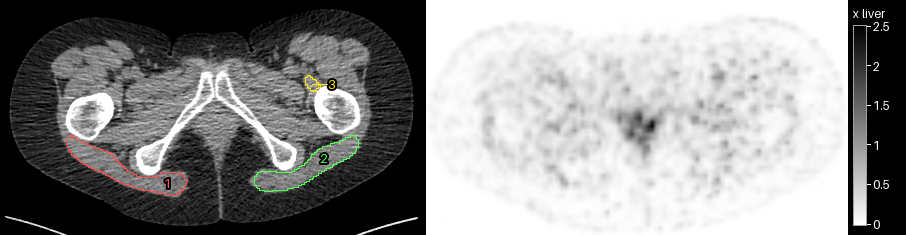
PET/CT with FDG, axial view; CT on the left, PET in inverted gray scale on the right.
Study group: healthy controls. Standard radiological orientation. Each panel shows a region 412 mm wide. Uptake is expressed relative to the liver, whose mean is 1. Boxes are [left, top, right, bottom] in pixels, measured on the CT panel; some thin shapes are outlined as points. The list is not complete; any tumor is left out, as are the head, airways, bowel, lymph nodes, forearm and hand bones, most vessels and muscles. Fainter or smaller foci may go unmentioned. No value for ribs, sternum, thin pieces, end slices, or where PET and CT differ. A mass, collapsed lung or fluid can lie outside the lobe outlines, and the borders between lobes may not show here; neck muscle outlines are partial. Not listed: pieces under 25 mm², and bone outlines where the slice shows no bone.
Pelvic level.
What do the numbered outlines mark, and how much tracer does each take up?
1: right gluteus maximus, about 0.3 x liver
2: left gluteus maximus, about 0.3 x liver
3: left iliopsoas muscle
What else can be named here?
Right iliopsoas muscle: [110, 85, 119, 94]
Left ischium and pubis: outline 224,66 233,91 256,121 273,137 295,148 295,159 286,170 274,164 270,149 254,128 217,98 216,75; about 0.3 x liver
Right ischium and pubis: outline 204,71 212,74 212,98 173,135 158,170 152,175 144,173 137,165 137,151 167,136 194,98 200,72; about 0.4 x liver
Left femur: [314, 86, 360, 133]; about 0.2 x liver
Right femur: [65, 92, 113, 139]; about 0.2 x liver